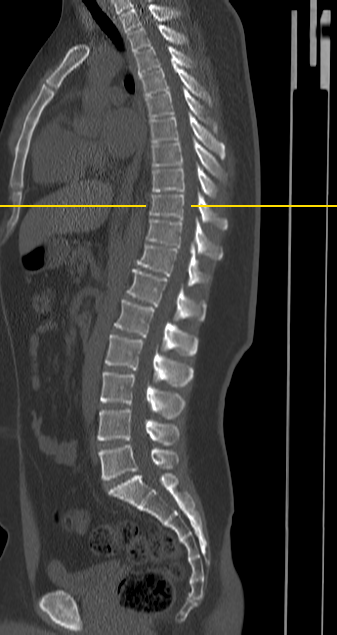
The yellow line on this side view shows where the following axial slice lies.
The line runs through the body of T9.
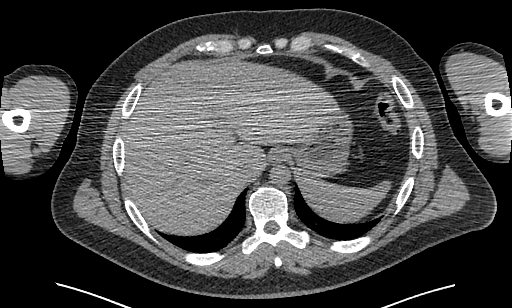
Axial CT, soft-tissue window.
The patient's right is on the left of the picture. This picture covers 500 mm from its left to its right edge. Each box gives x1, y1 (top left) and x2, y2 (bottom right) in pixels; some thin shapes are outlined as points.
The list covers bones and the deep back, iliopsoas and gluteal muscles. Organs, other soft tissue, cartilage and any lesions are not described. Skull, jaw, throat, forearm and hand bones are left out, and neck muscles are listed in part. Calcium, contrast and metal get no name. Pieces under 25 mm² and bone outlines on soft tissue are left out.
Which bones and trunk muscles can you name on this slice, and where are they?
Part of T8 at x1=275 y1=257 x2=280 y2=265. The T9 vertebra is at x1=243 y1=188 x2=305 y2=253. Left 5th rib at x1=355 y1=56 x2=364 y2=64. Left 6th rib: x1=392 y1=77 x2=413 y2=107. Left 7th rib at x1=412 y1=128 x2=422 y2=158. Left 8th rib: x1=395 y1=179 x2=413 y2=213. Left 9th rib: x1=331 y1=239 x2=368 y2=252. Right 6th rib: x1=123 y1=85 x2=140 y2=116. Right 7th rib: x1=114 y1=140 x2=123 y2=173. Right 8th rib: outline 127,200 137,209 148,228 148,233 157,242 135,224 127,212. Right 9th rib at x1=188 y1=253 x2=223 y2=264. Sternum: x1=257 y1=45 x2=271 y2=53. Left humerus at x1=484 y1=92 x2=510 y2=116. Right humerus: x1=2 y1=109 x2=30 y2=132. Left deep back muscles: x1=280 y1=243 x2=327 y2=267. Right deep back muscles: x1=224 y1=245 x2=271 y2=272.